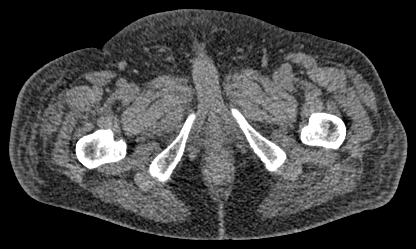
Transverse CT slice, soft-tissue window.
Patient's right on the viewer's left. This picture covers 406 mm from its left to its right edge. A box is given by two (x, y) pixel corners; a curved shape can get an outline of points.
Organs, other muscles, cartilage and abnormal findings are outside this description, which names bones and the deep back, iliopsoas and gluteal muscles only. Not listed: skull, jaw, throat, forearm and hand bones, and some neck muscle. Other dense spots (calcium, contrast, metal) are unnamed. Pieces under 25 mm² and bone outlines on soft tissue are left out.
The slice passes through the pelvis.
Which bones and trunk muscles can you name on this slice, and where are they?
Left inferior pubic (ischiopubic) ramus and ischium at outline (233, 108) (260, 136) (284, 153) (284, 161) (278, 169) (266, 169) (234, 119). Right inferior pubic (ischiopubic) ramus and ischium at outline (191, 114) (195, 118) (181, 156) (169, 178) (162, 181) (151, 175) (150, 165) (177, 138). Left femur at (301, 112)-(345, 148). The right femur is at (76, 129)-(125, 168). Left gluteus maximus: (262, 162)-(358, 216). Right gluteus maximus at (89, 180)-(185, 221). The left iliopsoas is at (303, 96)-(319, 113). The right iliopsoas is at (99, 113)-(115, 127).